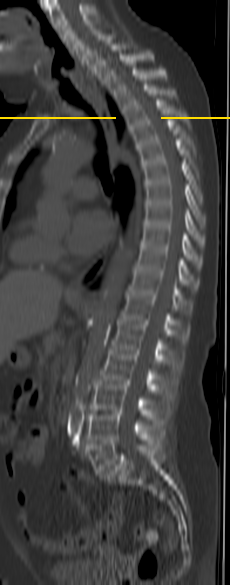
Sagittal CT along the spine; the yellow line, broken over the vertebra, marks the level of the next picture.
The line runs through the body of T3.
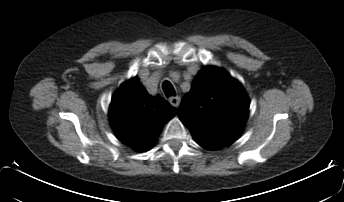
Transverse CT slice, soft-tissue window.
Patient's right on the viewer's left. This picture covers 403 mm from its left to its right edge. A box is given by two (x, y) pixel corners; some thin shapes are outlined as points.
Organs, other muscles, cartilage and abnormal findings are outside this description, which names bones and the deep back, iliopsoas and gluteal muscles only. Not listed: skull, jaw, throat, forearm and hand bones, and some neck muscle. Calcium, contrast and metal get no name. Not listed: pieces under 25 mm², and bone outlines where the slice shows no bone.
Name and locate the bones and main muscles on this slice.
T3 at (164, 118)-(185, 139) and (169, 152)-(178, 172). The part of T4 is at (179, 142)-(199, 156) and (151, 152)-(164, 159) and (164, 145)-(170, 151). Left rib 1: (203, 52)-(216, 64). Left rib 2 at (231, 71)-(243, 83). The left rib 3 is at (249, 100)-(255, 116). Left rib 4: (235, 132)-(250, 146) and (187, 136)-(200, 148). The right rib 1 is at (125, 63)-(136, 83). The right rib 2 is at (101, 93)-(109, 112). The right rib 3 is at (108, 133)-(118, 145). Right rib 4: (131, 145)-(161, 159). Sternum: (174, 42)-(187, 53) and (156, 45)-(166, 54). Left clavicle at (183, 46)-(197, 61). Right clavicle: (141, 49)-(161, 65). The left scapula is at outline (278, 113) (287, 115) (276, 121) (273, 134) (260, 149) (260, 154) (264, 159) (247, 158) (240, 162) (239, 155) (242, 152) (255, 149) (271, 134) (274, 116). Right scapula: outline (60, 112) (75, 114) (83, 133) (89, 139) (101, 140) (115, 149) (117, 155) (115, 157) (110, 149) (98, 143) (84, 145) (73, 123) (61, 117) and (78, 151)-(87, 162). Left paraspinal muscles at (180, 155)-(202, 169). Right paraspinal muscles at (152, 155)-(172, 169).